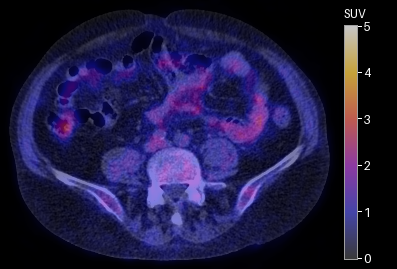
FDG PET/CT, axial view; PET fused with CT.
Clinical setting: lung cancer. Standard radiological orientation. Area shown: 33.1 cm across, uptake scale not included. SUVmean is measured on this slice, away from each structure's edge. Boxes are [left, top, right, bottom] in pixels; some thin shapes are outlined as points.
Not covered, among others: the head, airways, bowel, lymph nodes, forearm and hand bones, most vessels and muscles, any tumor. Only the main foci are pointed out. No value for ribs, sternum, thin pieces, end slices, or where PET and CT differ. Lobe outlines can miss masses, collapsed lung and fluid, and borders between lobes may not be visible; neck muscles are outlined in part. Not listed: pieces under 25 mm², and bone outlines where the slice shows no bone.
Level of the iliac crests.
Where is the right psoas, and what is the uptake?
At [102, 148, 140, 181]; SUVmean 1.1.
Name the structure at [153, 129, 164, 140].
Right common iliac artery.
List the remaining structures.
Right ilium: outline 48,168 112,192 123,209 123,221 108,211 92,193 65,184; SUVmean 1.3
Left common iliac vein: [157, 140, 172, 147]
Left common iliac artery: [174, 134, 190, 145]
Vertebrae (parts of two levels): [147, 149, 226, 207] and [188, 195, 195, 201] and [153, 197, 163, 204] and [173, 214, 180, 224]; SUVmean 1.5
Right deep back muscles: [128, 206, 172, 244]; SUVmean 0.7
Right common iliac vein: [144, 140, 156, 151]
Left deep back muscles: [185, 206, 230, 241]; SUVmean 0.7
Right gluteus medius: [80, 192, 98, 204]
Left ilium: outline 299,145 303,147 297,159 267,177 253,195 252,202 237,214 237,197 247,182; SUVmean 1.3
Left psoas: [202, 138, 236, 173]; SUVmean 1.1